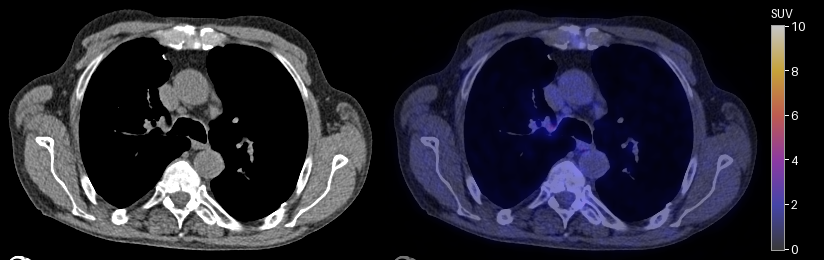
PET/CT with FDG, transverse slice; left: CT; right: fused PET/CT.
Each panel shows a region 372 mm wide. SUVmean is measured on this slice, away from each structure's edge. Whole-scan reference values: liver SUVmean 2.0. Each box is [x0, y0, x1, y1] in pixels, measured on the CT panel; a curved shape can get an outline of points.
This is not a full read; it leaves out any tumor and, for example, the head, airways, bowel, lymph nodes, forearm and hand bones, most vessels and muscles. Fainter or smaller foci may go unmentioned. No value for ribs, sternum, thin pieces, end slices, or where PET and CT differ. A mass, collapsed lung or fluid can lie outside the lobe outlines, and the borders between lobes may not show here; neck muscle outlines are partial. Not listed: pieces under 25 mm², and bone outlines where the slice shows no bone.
Chest.
Left lower lobe: outline 211,182 231,207 251,199 259,201 261,196 258,193 264,193 261,190 280,194 280,203 263,217 241,220 218,201. Right lower lobe outline 181,137 190,142 187,149 165,165 153,186 139,198 118,207 103,197 103,194 130,181 149,162 170,150: SUVmean 0.6, well below the liver. Left upper lobe [208, 45, 307, 206]: SUVmean 0.5, well below the liver. The right upper lobe is at [80, 41, 180, 195], SUVmean 0.5, well below the liver. The aorta is at [174, 70, 208, 104] and [194, 148, 223, 178], SUVmean 1.4, below the liver. Left deep back muscles [186, 216, 219, 237]: SUVmean 0.8. The right deep back muscles are at [143, 211, 174, 233], SUVmean 0.9. Left scapula: outline 336,155 344,156 347,161 332,174 327,192 315,204 302,212 293,225 287,225 301,209 312,204 326,190 332,161. Right scapula at outline 37,137 49,137 53,140 54,172 75,204 91,215 92,219 72,211 73,204 69,195 51,171 50,153 36,141. The sternum is at [171, 26, 212, 49]. Vertebrae (parts of two levels) at [160, 162, 199, 192] and [188, 191, 197, 207] and [163, 198, 173, 206] and [164, 205, 193, 226] and [197, 208, 214, 223]. The right ribs are at outline 101,54 102,56 86,82 80,100 77,98 77,88 81,76 87,67 and [81, 177, 96, 203] and [144, 186, 162, 208] and [112, 210, 126, 223]. Left ribs: [277, 54, 307, 96] and [297, 159, 310, 193] and outline 203,187 207,195 237,222 237,229 219,224 216,215 199,200 198,194 and [260, 208, 283, 229].